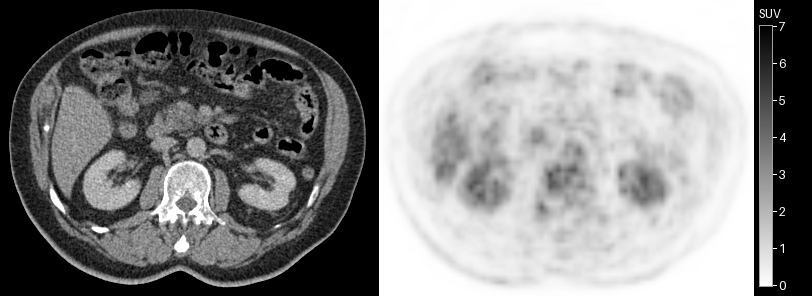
[18F]FDG PET/CT, transverse slice; CT on the left, PET in inverted gray scale on the right.
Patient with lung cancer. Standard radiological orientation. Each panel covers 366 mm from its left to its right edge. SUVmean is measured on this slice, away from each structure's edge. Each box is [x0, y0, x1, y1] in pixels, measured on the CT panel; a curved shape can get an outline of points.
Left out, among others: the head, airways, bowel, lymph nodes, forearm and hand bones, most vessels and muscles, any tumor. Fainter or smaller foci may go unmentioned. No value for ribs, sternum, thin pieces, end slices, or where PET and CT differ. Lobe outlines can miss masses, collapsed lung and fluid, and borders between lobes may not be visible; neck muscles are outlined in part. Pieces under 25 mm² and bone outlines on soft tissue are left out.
Abdominal level.
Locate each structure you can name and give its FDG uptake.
[{"structure": "left kidney", "location": "[239, 158, 295, 209]", "uptake": "SUVmean 2.9"}, {"structure": "right kidney", "location": "[83, 150, 139, 209]", "uptake": "SUVmean 3.3"}, {"structure": "liver", "location": "[51, 85, 112, 197]", "uptake": "SUVmean 2.3"}, {"structure": "pancreas", "location": "[157, 101, 206, 129]", "uptake": "SUVmean 1.6"}, {"structure": "aorta", "location": "[187, 138, 206, 157]", "uptake": "SUVmean 2.7"}, {"structure": "inferior vena cava", "location": "[151, 136, 175, 150]", "uptake": "SUVmean 2.3"}, {"structure": "left deep back muscles", "location": "[191, 224, 255, 264]", "uptake": "SUVmean 1.0"}, {"structure": "right deep back muscles", "location": "[105, 222, 176, 260]", "uptake": "SUVmean 0.8"}, {"structure": "left psoas", "location": "[214, 171, 227, 207]", "uptake": "SUVmean 0.9"}, {"structure": "right psoas", "location": "[140, 168, 159, 204]", "uptake": "SUVmean 0.9"}, {"structure": "vertebrae (parts of two levels)", "location": "[151, 161, 224, 223] and [176, 238, 187, 251]", "uptake": "SUVmean 3.0"}, {"structure": "right ribs", "location": "[50, 187, 64, 210] and [93, 227, 107, 230]"}, {"structure": "left rib", "location": "[308, 185, 318, 203]"}]
Increased uptake in or close to the left kidney lies at [262, 176, 268, 186]; peak SUV 4.8 in this picture. Increased uptake in or close to the right kidney lies at [91, 180, 99, 188]; peak SUV 4.7 in this picture.